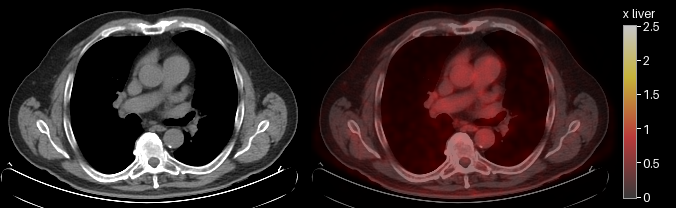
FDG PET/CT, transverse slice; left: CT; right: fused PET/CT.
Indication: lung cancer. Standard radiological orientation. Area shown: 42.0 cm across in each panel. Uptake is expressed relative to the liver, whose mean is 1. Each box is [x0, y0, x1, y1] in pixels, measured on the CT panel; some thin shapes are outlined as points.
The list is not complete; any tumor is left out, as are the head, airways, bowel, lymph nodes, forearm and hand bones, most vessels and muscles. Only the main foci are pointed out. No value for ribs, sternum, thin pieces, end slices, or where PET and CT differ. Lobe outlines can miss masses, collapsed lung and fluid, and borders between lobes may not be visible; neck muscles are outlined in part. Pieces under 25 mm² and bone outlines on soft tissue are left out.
The slice passes through the chest.
Left lower lobe, [174, 131, 224, 166], mean uptake 0.3 times the liver's. The right lower lobe is at [74, 120, 141, 173], mean uptake 0.3 times the liver's. Left upper lobe [173, 31, 236, 144]: mean uptake 0.2 times the liver's. The right upper lobe is at [70, 37, 148, 129], mean uptake 0.2 times the liver's. Aorta [138, 64, 160, 86] and [164, 128, 183, 148]: mean uptake 0.7 times the liver's. Main pulmonary artery [162, 56, 186, 89]: mean uptake 0.7 times the liver's. The pulmonary artery is at [123, 94, 159, 112] and [192, 125, 196, 130], mean uptake 0.7 times the liver's. Left deep back muscles: [159, 173, 181, 184]. The right deep back muscles are at [130, 174, 151, 186], mean uptake 0.3 times the liver's. Left scapula at outline 262,121 267,121 268,124 266,128 258,132 251,139 246,150 235,156 239,151 247,146 249,139 256,132 259,123. The right scapula is at outline 40,120 46,124 51,140 61,150 65,152 68,156 66,156 58,151 51,142 48,135 39,129 37,122. Sternum: [142, 22, 164, 34]. Vertebrae (parts of two levels): [145, 133, 160, 143] and outline 144,136 149,136 160,144 163,160 177,170 176,174 165,170 146,171 136,177 131,177 143,160 137,145 and [153, 173, 157, 187]. Right ribs: [81, 33, 105, 53] and [64, 79, 71, 100] and [64, 121, 75, 147] and outline 134,152 140,156 141,162 126,178 101,181 91,176 83,167 103,175 116,174 126,169 135,160. Left ribs: [204, 29, 223, 45] and [235, 70, 242, 87] and [235, 106, 243, 129] and outline 231,147 221,163 206,173 182,173 165,159 166,152 184,165 201,167 211,163.